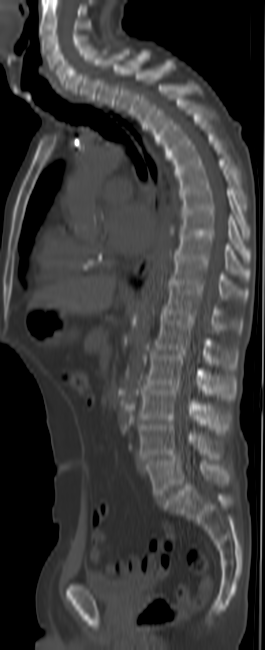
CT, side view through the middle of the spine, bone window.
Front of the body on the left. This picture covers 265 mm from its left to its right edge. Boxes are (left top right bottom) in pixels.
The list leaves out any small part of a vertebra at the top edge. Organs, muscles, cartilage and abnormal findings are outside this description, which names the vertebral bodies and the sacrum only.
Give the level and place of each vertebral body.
Vertebral bodies, top to bottom:
- C2: (40 0 58 34) (cut by the top edge)
- C3: (42 34 58 49)
- C4: (48 50 60 65)
- C5: (58 65 71 76)
- C6: (66 75 80 89)
- C7: (81 80 97 96)
- T1: (100 85 118 101)
- T2: (119 90 136 109)
- T3: (135 100 153 121)
- T4: (149 113 169 136)
- T5: (161 128 185 150)
- T6: (173 145 200 169)
- T7: (179 165 207 189)
- T8: (183 190 212 209)
- T9: (183 213 213 234)
- T10: (178 235 212 259)
- T11: (172 260 205 289)
- T12: (165 290 198 316)
- L1: (157 320 189 350)
- L2: (148 355 182 384)
- L3: (141 390 175 419)
- L4: (139 425 174 454)
- L5: (149 458 183 494)
- Sacrum and coccyx: (164 485 241 614)